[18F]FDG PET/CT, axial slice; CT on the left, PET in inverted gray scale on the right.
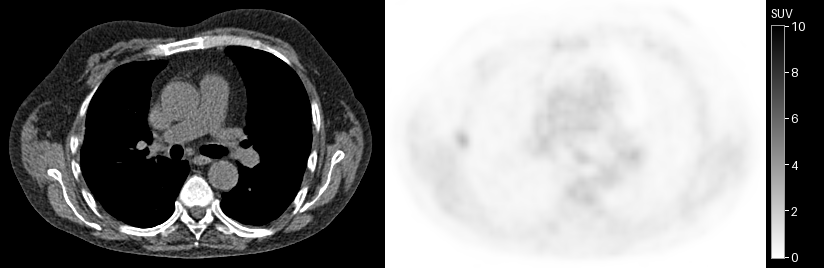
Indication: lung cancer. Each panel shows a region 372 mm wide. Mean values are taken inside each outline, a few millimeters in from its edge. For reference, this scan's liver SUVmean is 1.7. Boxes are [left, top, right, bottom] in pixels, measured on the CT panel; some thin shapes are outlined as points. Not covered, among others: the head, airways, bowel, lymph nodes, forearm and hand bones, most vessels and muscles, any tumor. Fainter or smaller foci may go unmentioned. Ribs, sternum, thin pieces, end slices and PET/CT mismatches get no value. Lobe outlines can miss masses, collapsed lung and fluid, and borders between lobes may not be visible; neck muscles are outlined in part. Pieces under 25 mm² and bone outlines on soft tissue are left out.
The slice passes through the chest.
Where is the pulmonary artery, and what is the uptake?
Outline 206,76 216,76 225,82 227,95 222,123 243,148 252,148 258,155 255,163 246,164 233,157 209,132 181,143 160,146 163,133 199,109 202,101 200,82; SUVmean about 1.6, similar to the liver.
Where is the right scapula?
Outline 50,169 55,169 60,173 67,197 76,211 86,221 97,224 101,229 85,223 75,214 64,197 61,184 49,175 48,171.
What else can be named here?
Left deep back muscles: [203, 229, 236, 246]; SUVmean about 0.7
Left scapula: [301, 151, 343, 210]
Aorta: [162, 82, 198, 118] and [208, 159, 238, 191]; SUVmean about 1.5, similar to the liver
Vertebrae (parts of two levels): [180, 176, 213, 206] and [199, 209, 212, 223] and [182, 212, 192, 220] and [183, 221, 207, 238] and [163, 227, 173, 234] and [219, 227, 230, 232]
Sternum: [162, 37, 204, 54]
Right upper lobe: [80, 61, 170, 206]; SUVmean about 0.4, well below the liver
Right ribs: [80, 84, 98, 115] and [71, 138, 76, 154] and [73, 162, 79, 178] and [83, 192, 101, 217] and outline 176,202 179,203 181,212 162,232 139,235 123,231 122,227 152,229 164,223 174,213
Left upper lobe: [226, 47, 310, 169]; SUVmean about 0.3, well below the liver
Right lower lobe: [105, 161, 189, 228]; SUVmean about 0.5, well below the liver
Left ribs: [259, 47, 290, 64] and [313, 104, 319, 131] and [308, 152, 315, 171] and [293, 189, 306, 214] and outline 215,201 223,214 238,225 272,232 258,237 233,232 213,213
Right deep back muscles: [162, 227, 192, 244]; SUVmean about 0.6
Left lower lobe: [222, 162, 304, 224]; SUVmean about 0.5, well below the liver